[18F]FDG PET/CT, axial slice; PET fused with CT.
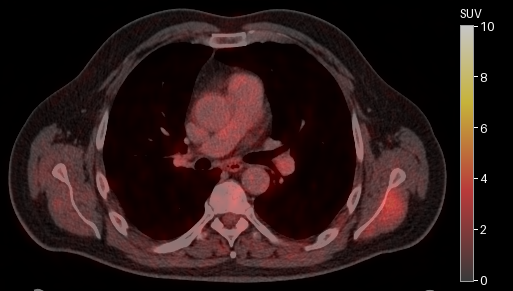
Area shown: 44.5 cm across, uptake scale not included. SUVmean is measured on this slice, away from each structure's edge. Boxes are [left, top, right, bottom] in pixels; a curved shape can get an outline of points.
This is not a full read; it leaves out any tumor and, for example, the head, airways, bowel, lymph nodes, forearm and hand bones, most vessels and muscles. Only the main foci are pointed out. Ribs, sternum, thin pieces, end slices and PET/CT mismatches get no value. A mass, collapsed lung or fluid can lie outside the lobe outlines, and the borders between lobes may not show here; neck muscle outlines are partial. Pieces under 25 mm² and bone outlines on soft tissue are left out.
The slice passes through the chest.
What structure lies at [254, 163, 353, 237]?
Left lower lobe, SUVmean 0.5.
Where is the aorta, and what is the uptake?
At [194, 94, 230, 128] and [242, 166, 269, 194]; SUVmean 1.7.
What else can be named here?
Pulmonary artery: [194, 74, 262, 156] and [280, 157, 293, 174]; SUVmean 2.0
Left scapula: outline 397,168 404,172 404,179 389,190 379,212 355,237 355,232 373,216 380,206 388,187 390,174; SUVmean 1.3
Left ribs: [353, 115, 363, 160] and [347, 186, 359, 213] and [246, 208, 280, 242] and [305, 229, 336, 250]
Right lower lobe: [125, 169, 219, 239]; SUVmean 0.6
Right scapula: outline 58,164 65,167 76,207 87,220 95,225 98,236 73,206 68,186 53,175 52,171
Right deep back muscles: [191, 234, 226, 257]; SUVmean 1.2
Left deep back muscles: [236, 234, 272, 257]; SUVmean 1.2
Left upper lobe: [216, 43, 355, 164]; SUVmean 0.4
Vertebrae (parts of two levels): [209, 182, 248, 213] and [212, 219, 222, 227] and [237, 219, 247, 225] and [211, 225, 247, 245]
Right upper lobe: [103, 44, 210, 208]; SUVmean 0.4
Right ribs: [97, 112, 107, 150] and [97, 174, 109, 199] and outline 206,205 213,216 189,244 169,251 157,250 189,231 204,215 and [110, 212, 127, 234]
Sternum: [209, 32, 248, 47]
There is a focus of increased uptake at the level of the chest, 16 cm left of the midline, next to the left scapula (peak SUV 3.9 in this picture), at [384, 193, 395, 211].